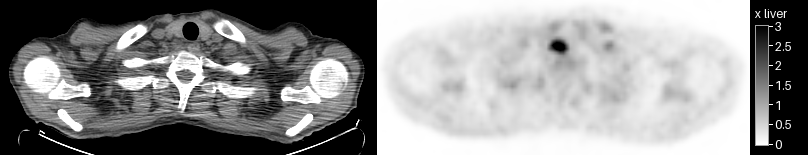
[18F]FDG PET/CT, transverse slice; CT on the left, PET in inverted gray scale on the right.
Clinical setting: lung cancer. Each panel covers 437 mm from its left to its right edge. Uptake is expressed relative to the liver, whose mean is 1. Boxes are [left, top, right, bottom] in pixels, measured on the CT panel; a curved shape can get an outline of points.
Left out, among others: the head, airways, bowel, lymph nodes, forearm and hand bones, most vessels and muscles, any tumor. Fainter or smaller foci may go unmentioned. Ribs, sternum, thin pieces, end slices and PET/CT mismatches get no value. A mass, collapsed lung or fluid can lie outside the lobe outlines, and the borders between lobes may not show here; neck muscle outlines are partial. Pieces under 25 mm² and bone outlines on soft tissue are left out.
The slice passes through the thoracic inlet.
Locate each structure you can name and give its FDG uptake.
Left thyroid lobe at [193, 21, 210, 40]. The right thyroid lobe is at [168, 21, 186, 36]. Left deep back muscles, [189, 89, 211, 113], mean uptake 0.6 times the liver's. Right deep back muscles, [155, 86, 177, 109], mean uptake 0.5 times the liver's. Left clavicle, [216, 21, 245, 42], mean uptake 0.9 times the liver's. Right clavicle: [117, 26, 145, 50]. Left humerus [309, 58, 347, 99]: mean uptake 0.2 times the liver's. Right humerus [24, 56, 62, 95]: mean uptake 0.2 times the liver's. Left scapula [282, 85, 323, 103] and [287, 114, 313, 134]: mean uptake 0.8 times the liver's. Right scapula, [46, 78, 89, 99] and [57, 109, 81, 130], mean uptake 0.7 times the liver's. The vertebrae (parts of two levels) are at [167, 52, 203, 111] and [153, 78, 167, 87] and [202, 83, 215, 92], mean uptake 1.0 times the liver's. The right ribs are at [154, 58, 168, 62] and [124, 59, 149, 67] and [118, 75, 156, 88]. The left ribs are at [204, 60, 216, 66] and [222, 62, 247, 74] and [213, 82, 253, 97].
Focal uptake in the lower neck, near the midline, next to the spine, at [171, 38, 191, 53]: peak above 3 times the liver's mean, the top of the scale.